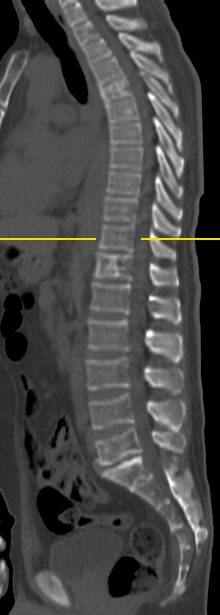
The yellow line on this side view shows where the following axial slice lies.
The line crosses the T11 vertebral body.
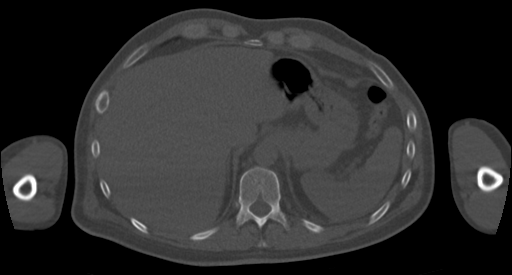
Axial CT, bone window.
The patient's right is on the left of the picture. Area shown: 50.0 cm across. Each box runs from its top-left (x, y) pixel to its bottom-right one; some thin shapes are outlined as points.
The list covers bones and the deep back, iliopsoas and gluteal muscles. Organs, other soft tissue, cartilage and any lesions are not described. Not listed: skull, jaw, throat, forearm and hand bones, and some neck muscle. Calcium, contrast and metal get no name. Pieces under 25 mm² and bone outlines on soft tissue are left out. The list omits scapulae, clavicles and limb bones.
Structures:
- T11: (237, 167) to (288, 227)
- Left rib 6: (369, 62) to (391, 86)
- Left rib 7: (408, 110) to (416, 129)
- Left rib 8: (408, 141) to (414, 157)
- Left rib 9: (401, 168) to (410, 186)
- Left rib 10: (369, 202) to (390, 223)
- Left rib 11: (302, 220) to (322, 232)
- Right rib 6: (124, 45) to (146, 66)
- Right rib 7: (97, 90) to (108, 112)
- Right rib 8: (92, 139) to (99, 157)
- Right rib 9: (100, 179) to (110, 197)
- Right rib 10: (131, 218) to (146, 232)
- Right rib 11: (189, 228) to (216, 240)
- Left paraspinal muscles: (266, 224) to (319, 247)
- Right paraspinal muscles: (211, 224) to (256, 247)